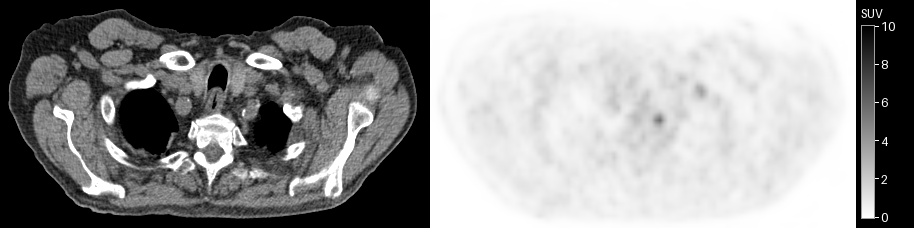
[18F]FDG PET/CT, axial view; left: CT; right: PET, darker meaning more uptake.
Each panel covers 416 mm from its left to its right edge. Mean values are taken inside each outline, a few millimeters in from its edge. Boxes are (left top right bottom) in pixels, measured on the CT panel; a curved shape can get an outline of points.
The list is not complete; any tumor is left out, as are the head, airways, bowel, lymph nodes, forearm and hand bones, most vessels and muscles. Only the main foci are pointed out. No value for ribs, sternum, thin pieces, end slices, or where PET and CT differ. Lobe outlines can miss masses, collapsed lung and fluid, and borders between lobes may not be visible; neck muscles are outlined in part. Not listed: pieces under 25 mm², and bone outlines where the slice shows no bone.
The slice passes through the thoracic inlet.
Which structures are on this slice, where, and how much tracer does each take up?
Anatomy and uptake:
- Left upper lobe: (256 104 290 152); SUVmean about 0.7
- Right upper lobe: (122 90 177 154); SUVmean about 0.7
- Left thyroid lobe: (224 60 244 95); SUVmean about 1.4
- Right thyroid lobe: (190 62 212 95); SUVmean about 1.7
- Left deep back muscles: (214 170 247 197); SUVmean about 0.7
- Right deep back muscles: (168 169 204 195); SUVmean about 0.7
- Left clavicle: (246 53 281 69); SUVmean about 1.0
- Right clavicle: (160 51 194 69); SUVmean about 1.3
- Left humerus: (366 86 378 103)
- Left scapula: outline 354,102 365,105 371,111 372,120 355,136 353,150 342,169 340,192 335,196 325,195 324,181 320,179 316,183 295,185 293,194 290,193 289,186 294,178 317,174 341,149 347,133 349,107; SUVmean about 1.0
- Right scapula: outline 55,107 72,112 71,142 86,167 103,180 120,185 124,190 121,196 83,190 82,186 89,183 89,177 68,144 67,125 54,114; SUVmean about 1.0
- Vertebrae (parts of three levels): (197 115 233 129) and (194 128 233 186) and (174 159 193 171) and (234 169 245 177); SUVmean about 1.4 outside the focus
- Right ribs: (126 76 155 89) and (102 98 113 123) and (189 123 196 138) and (106 139 133 166) and (160 152 187 167)
- Left ribs: (283 105 301 120) and (234 128 245 144) and (283 142 302 160)
Focal uptake at the edge of the spine, at (225 114 233 123): peak SUV 5.6 in this picture. A focus of increased uptake lies in the lower neck or upper chest, left of the midline, at (267 87 273 95); peak SUV 3.7 in this picture. At the edge of a vertebra, degenerative change or muscle can take up FDG; infection, inflammation or a tumor can look the same.